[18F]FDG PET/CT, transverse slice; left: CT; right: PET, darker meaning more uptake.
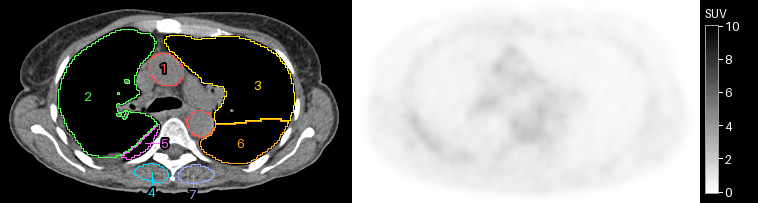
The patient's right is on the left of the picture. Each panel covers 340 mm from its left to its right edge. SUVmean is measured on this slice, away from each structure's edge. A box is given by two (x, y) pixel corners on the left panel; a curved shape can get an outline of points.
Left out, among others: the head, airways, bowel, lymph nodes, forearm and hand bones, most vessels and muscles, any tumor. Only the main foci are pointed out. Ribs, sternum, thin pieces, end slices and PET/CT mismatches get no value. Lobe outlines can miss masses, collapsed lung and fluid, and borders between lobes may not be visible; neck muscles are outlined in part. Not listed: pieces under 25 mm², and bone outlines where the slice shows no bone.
The slice passes through the chest.
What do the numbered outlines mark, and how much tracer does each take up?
1: aorta, SUVmean 1.4
2: right upper lobe, SUVmean 0.6
3: left upper lobe, SUVmean 0.4
4: right deep back muscles, SUVmean 0.9
5: right lower lobe
6: left lower lobe, SUVmean 0.5
7: left deep back muscles, SUVmean 0.7
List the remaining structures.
Pulmonary artery: (184, 78)-(214, 109); SUVmean 1.4
Left scapula: (261, 127)-(313, 172)
Right scapula: (32, 125)-(84, 170)
Sternum: (155, 19)-(184, 33)
Vertebrae (parts of two levels): (158, 118)-(191, 146) and (157, 153)-(167, 157) and (154, 155)-(196, 172); SUVmean 2.0
Right ribs: (55, 59)-(66, 83) and (51, 106)-(56, 122) and (57, 129)-(66, 143) and (131, 141)-(158, 162) and (75, 152)-(100, 168)
Left ribs: (212, 29)-(230, 35) and (277, 52)-(293, 72) and (294, 99)-(299, 118) and (280, 129)-(290, 145) and (190, 144)-(206, 159) and (244, 156)-(267, 171)